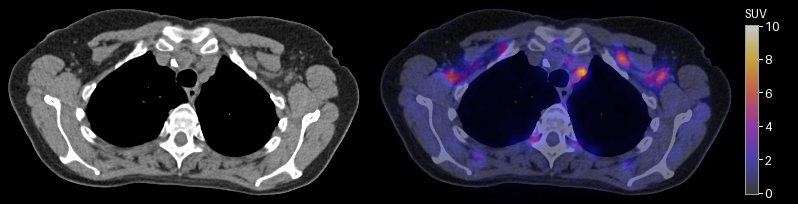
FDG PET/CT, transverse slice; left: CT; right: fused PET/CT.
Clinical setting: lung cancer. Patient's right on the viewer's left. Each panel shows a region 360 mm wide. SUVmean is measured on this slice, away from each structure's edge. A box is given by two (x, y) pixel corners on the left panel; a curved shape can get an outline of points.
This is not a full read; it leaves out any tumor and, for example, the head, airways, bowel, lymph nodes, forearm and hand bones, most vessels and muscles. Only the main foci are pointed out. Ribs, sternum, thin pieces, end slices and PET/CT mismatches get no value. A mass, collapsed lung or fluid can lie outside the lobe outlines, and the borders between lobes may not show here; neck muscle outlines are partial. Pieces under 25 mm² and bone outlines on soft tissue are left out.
Thoracic level.
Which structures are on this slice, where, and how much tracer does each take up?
Structures:
- Left upper lobe: (196, 58)-(276, 155); SUVmean 0.4
- Right upper lobe: (88, 53)-(186, 144); SUVmean 0.4
- Left deep back muscles: (183, 153)-(213, 172); SUVmean 0.7
- Right deep back muscles: (142, 150)-(175, 171); SUVmean 0.8
- Left clavicle: (200, 36)-(218, 53)
- Right clavicle: (155, 36)-(173, 50)
- Left scapula: outline (316, 110) (319, 115) (305, 128) (294, 158) (300, 175) (293, 177) (287, 171) (281, 171) (256, 184) (259, 178) (270, 174) (290, 158) (299, 140) (303, 117)
- Right scapula: outline (46, 95) (59, 100) (60, 124) (70, 145) (78, 156) (97, 169) (98, 173) (76, 159) (67, 162) (60, 159) (66, 154) (68, 146) (58, 126) (57, 111) (46, 102)
- Sternum: (163, 27)-(181, 42) and (193, 29)-(208, 42)
- Vertebrae (parts of two levels): (170, 104)-(196, 121) and outline (171, 121) (195, 122) (193, 141) (206, 145) (209, 151) (190, 152) (181, 159) (179, 166) (176, 158) (159, 144) (170, 137)
- Right ribs: (115, 42)-(146, 68) and (82, 84)-(95, 100) and (77, 109)-(82, 120) and (160, 122)-(168, 135) and (82, 127)-(95, 141)
- Left ribs: (231, 53)-(255, 78) and (270, 95)-(284, 108) and (279, 118)-(286, 131) and (196, 126)-(203, 139) and (265, 138)-(278, 151)
A focus of increased uptake lies in the chest, left of the midline, next to the left upper lobe, at (191, 55)-(216, 86); peak SUV 8.9 in this picture. A focus of increased uptake lies in the chest, left of the midline, next to a left rib, at (242, 48)-(260, 68); peak SUV 7.0 in this picture. Focal uptake in the chest, right of the midline, at (69, 60)-(108, 85): peak SUV 6.0 in this picture. Focal uptake in the chest, left of the midline, at (270, 67)-(297, 89): peak SUV 5.6 in this picture. A focus of increased uptake lies in the chest, right of the midline, next to a right rib, at (124, 41)-(135, 56); peak SUV 4.7 in this picture. A focus of increased uptake lies in the chest, right of the midline, next to the spine and the right upper lobe, at (155, 134)-(169, 145); peak SUV 4.1 in this picture. At the edge of a vertebra, degenerative change or muscle can take up FDG; infection, inflammation or a tumor can look the same.